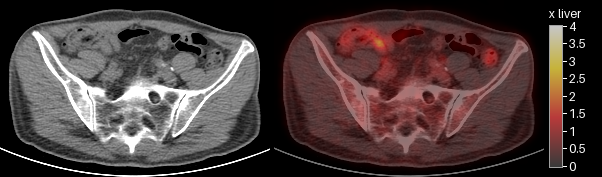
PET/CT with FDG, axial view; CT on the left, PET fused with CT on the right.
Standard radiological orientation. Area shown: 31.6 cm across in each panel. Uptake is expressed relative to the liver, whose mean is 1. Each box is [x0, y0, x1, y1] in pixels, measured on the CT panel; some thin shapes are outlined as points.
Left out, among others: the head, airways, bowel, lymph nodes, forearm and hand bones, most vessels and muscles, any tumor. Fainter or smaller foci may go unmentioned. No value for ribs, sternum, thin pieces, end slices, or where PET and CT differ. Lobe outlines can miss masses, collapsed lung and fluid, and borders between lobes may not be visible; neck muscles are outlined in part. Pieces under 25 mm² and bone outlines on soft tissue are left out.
Pelvis.
| Structure | Location | Uptake |
|---|---|---|
| left iliac artery | [156, 60, 172, 70] | - |
| right iliac artery | [109, 61, 115, 67] | - |
| left iliac vein | [158, 68, 175, 82] | - |
| right iliac vein | [102, 68, 114, 79] | - |
| left deep back muscles | [140, 140, 157, 153] | - |
| right deep back muscles | [105, 139, 126, 152] | - |
| left gluteus maximus | [169, 122, 230, 154] | mean uptake 0.3 times the liver's |
| right gluteus maximus | outline 33,106 74,132 90,135 97,143 98,151 88,152 45,135 33,119 | mean uptake 0.3 times the liver's |
| left gluteus medius | outline 249,64 254,68 253,82 238,108 230,114 194,126 192,122 198,113 216,96 229,89 | mean uptake 0.3 times the liver's |
| right gluteus medius | outline 23,48 41,76 72,107 73,117 62,118 30,98 17,63 18,51 | mean uptake 0.4 times the liver's |
| left gluteus minimus | [214, 67, 242, 96] | - |
| right gluteus minimus | outline 31,40 35,43 45,65 60,83 61,91 42,74 32,60 28,48 | - |
| left iliopsoas | [172, 53, 233, 88] | mean uptake 0.3 times the liver's |
| right iliopsoas | [53, 45, 104, 76] | mean uptake 0.4 times the liver's |
| left ilium | outline 243,41 249,42 253,50 241,60 231,78 204,101 187,126 173,136 171,120 185,92 205,89 220,78 232,64 | mean uptake 0.6 times the liver's |
| right ilium | outline 34,31 47,42 59,62 87,87 86,93 92,107 91,128 80,118 65,87 45,62 39,44 32,34 | mean uptake 0.7 times the liver's |
| sacrum | [88, 81, 184, 152] | mean uptake 0.6 times the liver's |
There is also increased uptake at [103, 40, 107, 45] (peak uptake 2.3 times the liver's mean), outside the named organs.